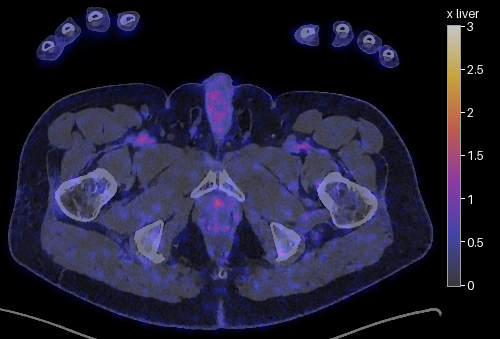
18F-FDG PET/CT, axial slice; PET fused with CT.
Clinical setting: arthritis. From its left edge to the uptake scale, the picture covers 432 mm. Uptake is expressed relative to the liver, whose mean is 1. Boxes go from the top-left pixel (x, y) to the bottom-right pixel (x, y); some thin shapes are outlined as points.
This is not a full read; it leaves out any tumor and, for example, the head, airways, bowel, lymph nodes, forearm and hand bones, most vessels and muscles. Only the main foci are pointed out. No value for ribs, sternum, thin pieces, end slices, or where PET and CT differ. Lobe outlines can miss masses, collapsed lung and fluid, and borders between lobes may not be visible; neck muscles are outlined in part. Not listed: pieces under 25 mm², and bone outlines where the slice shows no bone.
Pelvic level.
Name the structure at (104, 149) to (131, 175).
Right iliopsoas muscle, about 0.2 x liver.
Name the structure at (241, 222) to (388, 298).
Left gluteus maximus, about 0.2 x liver.
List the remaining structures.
Left iliopsoas muscle: (304, 153) to (331, 177); about 0.1 x liver
Right pubis: (190, 171) to (216, 199); about 0.2 x liver
Left ischium: (270, 223) to (299, 262); about 0.4 x liver
Left pubis: (219, 171) to (245, 205); about 0.5 x liver
Coccyx or lowest sacrum: (219, 270) to (224, 277)
Left femur: (317, 171) to (376, 226); about 0.2 x liver
Right ischium: (134, 220) to (164, 263); about 0.3 x liver
Right gluteus maximus: (44, 221) to (197, 300); about 0.2 x liver
Right femur: (56, 168) to (116, 220); about 0.2 x liver